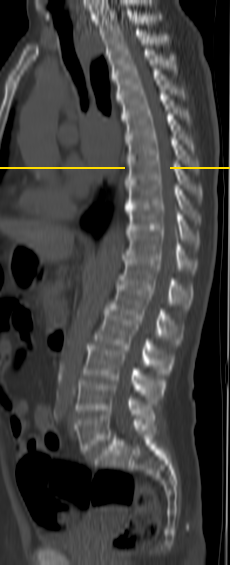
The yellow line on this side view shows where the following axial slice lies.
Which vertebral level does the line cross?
The slice is at T8.
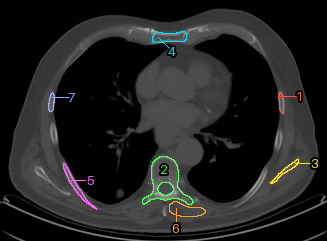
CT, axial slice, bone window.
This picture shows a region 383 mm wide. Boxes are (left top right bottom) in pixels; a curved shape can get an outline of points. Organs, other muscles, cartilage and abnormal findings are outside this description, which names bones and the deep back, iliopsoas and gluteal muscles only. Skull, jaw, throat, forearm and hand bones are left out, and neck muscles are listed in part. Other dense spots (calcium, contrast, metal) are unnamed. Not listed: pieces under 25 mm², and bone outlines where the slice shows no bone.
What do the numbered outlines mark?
1: left 6th rib
2: T8 vertebra
3: left scapula
4: sternum
5: right 8th rib
6: left deep back muscles
7: right 6th rib
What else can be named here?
Part of T7: (163 206 166 215)
Left 5th rib: (255 43 265 55)
Left 7th rib: (274 131 281 150)
Left 8th rib: outline 264,168 266,168 265,176 255,192 244,202 233,207 238,204 253,187
Right 5th rib: (64 48 82 67)
Right 7th rib: (50 124 57 144)
Right scapula: (35 166 69 194)
Right deep back muscles: (128 201 161 218)